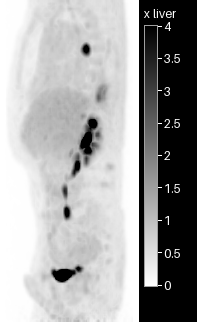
FDG PET of the trunk, maximum intensity projection, seen from the left side, shoulders to thighs, in inverted gray scale.
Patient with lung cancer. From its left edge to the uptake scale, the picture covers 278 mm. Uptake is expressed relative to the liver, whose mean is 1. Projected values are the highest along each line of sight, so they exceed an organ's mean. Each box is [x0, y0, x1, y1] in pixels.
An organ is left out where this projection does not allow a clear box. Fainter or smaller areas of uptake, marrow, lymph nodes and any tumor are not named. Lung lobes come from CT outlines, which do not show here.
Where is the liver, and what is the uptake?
At [19, 85, 93, 172]; projected value about 1.1 x the liver's mean.
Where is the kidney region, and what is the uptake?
At [67, 111, 104, 167]; peak over 4 x liver, where the scale ends.
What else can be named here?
Heart: [27, 59, 78, 110]; peak uptake 1.0 times the liver's mean
Urinary bladder: [50, 264, 84, 282]; peak over 4 x liver, where the scale ends
A focus of increased uptake lies at the level of the chest, at [79, 42, 91, 56]; peak over 4 x liver, where the scale ends. Focal uptake at the level of the chest, at [95, 84, 107, 102]: peak uptake 2.5 times the liver's mean.
Further increased uptake at [63, 204, 70, 220] and [61, 184, 67, 197] (highest among them: peak over 4 x liver, where the scale ends) lies outside the named organs, though on this projection it may overlap them.